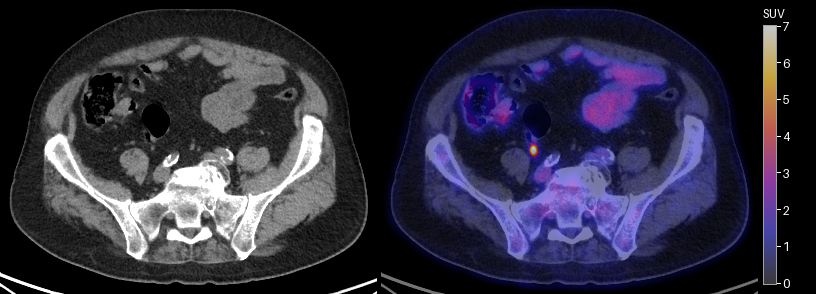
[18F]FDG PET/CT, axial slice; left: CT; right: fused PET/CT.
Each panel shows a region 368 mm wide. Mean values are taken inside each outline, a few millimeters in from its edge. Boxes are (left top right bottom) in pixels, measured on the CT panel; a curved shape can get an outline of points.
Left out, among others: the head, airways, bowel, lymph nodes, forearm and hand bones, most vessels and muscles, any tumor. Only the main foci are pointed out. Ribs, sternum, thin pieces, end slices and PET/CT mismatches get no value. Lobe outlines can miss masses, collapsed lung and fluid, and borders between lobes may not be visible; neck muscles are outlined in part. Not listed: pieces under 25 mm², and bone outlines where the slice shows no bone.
Pelvic level.
Left iliac artery: (216 148 233 163). Right iliac artery: (163 153 177 165). The left iliac vein is at (204 152 224 169). Right iliac vein: (152 165 168 182). Left deep back muscles, (197 240 228 262), SUVmean about 0.9. Right deep back muscles, (151 241 185 263), SUVmean about 0.9. The left gluteus maximus is at (263 245 281 253). Left gluteus medius, (259 152 333 240), SUVmean about 0.8. The right gluteus medius is at outline 47,169 109,215 119,227 122,241 117,243 81,220 55,212 44,200 42,192, SUVmean about 0.6. Left iliopsoas, (236 126 303 192), SUVmean about 0.6. Right iliacus outline 83,166 99,178 122,185 128,192 127,196 120,199 95,188 87,180: SUVmean about 0.6. Right psoas (122 150 148 178): SUVmean about 0.6. Left ilium, outline 305,115 315,118 322,126 319,159 265,206 254,231 254,248 241,259 232,248 231,240 246,212 249,196 272,189 293,170 303,148, SUVmean about 1.4. Right ilium, outline 57,134 65,136 78,169 93,187 115,200 129,201 129,214 146,244 139,259 127,252 126,237 112,212 64,177 45,155 46,144, SUVmean about 1.4. The sacrum is at (130 177 246 243), SUVmean about 1.6. Vertebra: (182 165 213 178).
There is also increased uptake at (148 145 155 154) (peak over SUV 7, where the scale ends), outside the named organs.